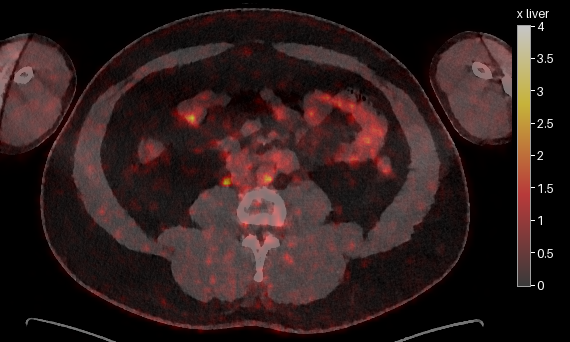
PET/CT with FDG, axial view; PET fused with CT.
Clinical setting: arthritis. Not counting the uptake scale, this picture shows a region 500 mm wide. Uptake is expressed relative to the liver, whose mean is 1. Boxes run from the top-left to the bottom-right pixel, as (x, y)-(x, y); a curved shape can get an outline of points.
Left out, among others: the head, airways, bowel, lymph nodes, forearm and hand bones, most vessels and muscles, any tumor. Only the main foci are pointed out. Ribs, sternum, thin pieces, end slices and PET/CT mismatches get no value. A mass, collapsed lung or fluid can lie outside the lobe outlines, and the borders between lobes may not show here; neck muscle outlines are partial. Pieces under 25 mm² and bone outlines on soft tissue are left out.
Abdominal level.
[{"structure": "aorta", "location": "(256, 165)-(274, 183)", "uptake": "mean uptake 1.4 times the liver's"}, {"structure": "inferior vena cava", "location": "(232, 167)-(252, 184)", "uptake": "mean uptake 0.7 times the liver's"}, {"structure": "left deep back muscles", "location": "(268, 242)-(340, 301)", "uptake": "mean uptake 0.3 times the liver's"}, {"structure": "right deep back muscles", "location": "(175, 243)-(253, 298)", "uptake": "mean uptake 0.3 times the liver's"}, {"structure": "left psoas", "location": "(286, 182)-(327, 228)", "uptake": "mean uptake 0.2 times the liver's"}, {"structure": "right psoas", "location": "(191, 186)-(236, 230)", "uptake": "mean uptake 0.2 times the liver's"}, {"structure": "vertebrae (parts of two levels)", "location": "(276, 215)-(283, 223) and (239, 233)-(244, 243) and outline (249, 236) (261, 248) (269, 238) (277, 239) (280, 244) (280, 247) (269, 249) (264, 256) (260, 281) (255, 280) (256, 262) (252, 250) (248, 246) (242, 246) (242, 241)", "uptake": "mean uptake 0.4 times the liver's"}]
There is increased uptake outside the named organs at (223, 179)-(230, 184) and (188, 115)-(194, 121) (brightest of these: peak uptake 3.1 times the liver's mean).